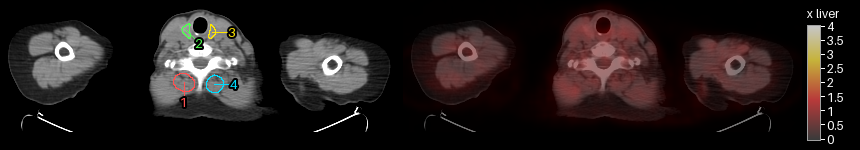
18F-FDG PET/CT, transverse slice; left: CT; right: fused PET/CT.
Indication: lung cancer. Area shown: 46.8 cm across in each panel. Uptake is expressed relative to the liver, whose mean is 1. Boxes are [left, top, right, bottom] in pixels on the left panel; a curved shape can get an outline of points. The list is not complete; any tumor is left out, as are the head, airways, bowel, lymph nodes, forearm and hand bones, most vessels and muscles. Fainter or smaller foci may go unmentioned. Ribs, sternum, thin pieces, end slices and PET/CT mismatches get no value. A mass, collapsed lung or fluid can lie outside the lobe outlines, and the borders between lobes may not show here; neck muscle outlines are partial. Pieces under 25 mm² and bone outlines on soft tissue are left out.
The slice passes through the thoracic inlet.
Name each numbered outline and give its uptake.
1: right deep back muscles, mean uptake 0.5 times the liver's
2: right thyroid lobe
3: left thyroid lobe
4: left deep back muscles, mean uptake 0.6 times the liver's
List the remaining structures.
Left humerus: [323, 55, 342, 74]; mean uptake 0.2 times the liver's
Right humerus: [55, 42, 73, 60]; mean uptake 0.5 times the liver's
Vertebrae (parts of two levels): [188, 42, 211, 56] and outline 213,58 227,60 229,67 211,69 203,78 199,90 198,78 191,71 171,68 173,61 189,59 194,68 202,70; mean uptake 0.6 times the liver's
Right rib: [165, 60, 171, 65]
Left rib: [230, 58, 236, 64]